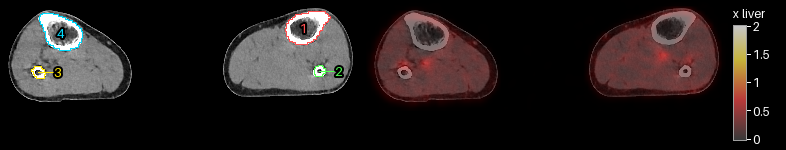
18F-FDG PET/CT, axial slice; CT on the left, PET fused with CT on the right.
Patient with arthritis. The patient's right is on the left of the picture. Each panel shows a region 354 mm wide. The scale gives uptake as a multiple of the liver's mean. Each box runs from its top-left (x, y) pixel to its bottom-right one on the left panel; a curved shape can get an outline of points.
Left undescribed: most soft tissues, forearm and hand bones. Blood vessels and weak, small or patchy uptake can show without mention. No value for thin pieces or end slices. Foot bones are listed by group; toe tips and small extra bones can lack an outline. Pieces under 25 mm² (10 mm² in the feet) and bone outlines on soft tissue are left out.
Lower legs.
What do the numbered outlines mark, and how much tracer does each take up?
1: left tibia, mean uptake 0.1 times the liver's
2: left fibula
3: right fibula
4: right tibia, mean uptake 0.1 times the liver's